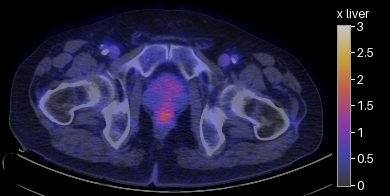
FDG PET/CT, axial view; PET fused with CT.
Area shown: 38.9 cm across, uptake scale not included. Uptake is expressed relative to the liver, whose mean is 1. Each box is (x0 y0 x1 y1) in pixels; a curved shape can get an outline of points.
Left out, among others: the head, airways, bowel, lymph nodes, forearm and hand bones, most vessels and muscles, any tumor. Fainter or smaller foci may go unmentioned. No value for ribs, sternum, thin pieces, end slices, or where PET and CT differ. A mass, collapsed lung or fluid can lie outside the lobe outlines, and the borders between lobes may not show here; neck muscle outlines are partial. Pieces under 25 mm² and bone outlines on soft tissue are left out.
The slice passes through the pelvis.
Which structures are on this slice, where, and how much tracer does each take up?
Structures:
Left femoral artery: (231 54 237 62)
Right femoral artery: (100 45 107 53)
Left femoral vein: (218 54 229 66)
Right femoral vein: (108 46 118 57)
Left gluteus maximus: (178 141 287 169); about 0.2 x liver
Right gluteus maximus: (50 128 140 165); about 0.2 x liver
Left iliopsoas muscle: (241 65 265 92); about 0.2 x liver
Right iliopsoas muscle: (69 53 96 74); about 0.3 x liver
Left ischium: (199 105 225 155); about 0.4 x liver
Left pubis: (169 46 207 79); about 0.4 x liver
Right ischium: (102 98 129 148); about 0.3 x liver
Right pubis: (120 45 167 80); about 0.5 x liver
Left femur: (220 84 288 139); about 0.2 x liver
Right femur: (40 75 114 124); about 0.2 x liver